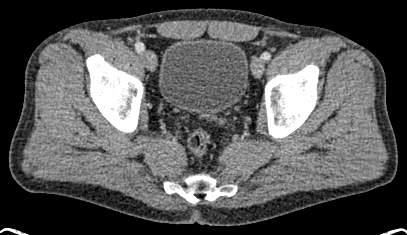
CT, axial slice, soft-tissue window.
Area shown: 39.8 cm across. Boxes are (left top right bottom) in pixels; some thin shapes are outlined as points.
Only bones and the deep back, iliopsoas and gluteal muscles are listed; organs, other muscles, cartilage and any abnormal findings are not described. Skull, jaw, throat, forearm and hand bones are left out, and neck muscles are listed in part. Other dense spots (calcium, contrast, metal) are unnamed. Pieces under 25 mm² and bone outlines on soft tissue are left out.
The slice passes through the pelvis.
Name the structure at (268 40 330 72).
Left iliopsoas.
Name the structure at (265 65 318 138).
Left ilium and acetabulum.
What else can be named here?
Right gluteus minimus: outline 68,56 76,60 84,92 110,128 91,124 71,101 64,79 64,63
Left gluteus minimus: outline 336,63 344,66 337,104 314,130 302,133 321,101 328,74
Left gluteus medius: (298 66 375 150)
Right ilium and acetabulum: (87 54 143 132)
Right gluteus maximus: (27 126 164 205)
Left gluteus maximus: (239 142 383 204)
Sacrum: (164 176 237 202)
Right gluteus medius: (36 63 89 145)
Right iliopsoas: (82 34 140 73)